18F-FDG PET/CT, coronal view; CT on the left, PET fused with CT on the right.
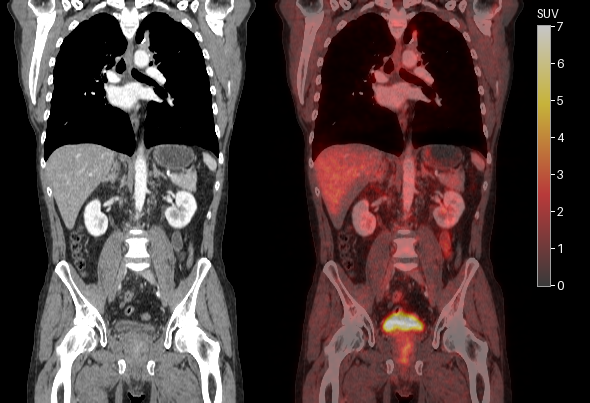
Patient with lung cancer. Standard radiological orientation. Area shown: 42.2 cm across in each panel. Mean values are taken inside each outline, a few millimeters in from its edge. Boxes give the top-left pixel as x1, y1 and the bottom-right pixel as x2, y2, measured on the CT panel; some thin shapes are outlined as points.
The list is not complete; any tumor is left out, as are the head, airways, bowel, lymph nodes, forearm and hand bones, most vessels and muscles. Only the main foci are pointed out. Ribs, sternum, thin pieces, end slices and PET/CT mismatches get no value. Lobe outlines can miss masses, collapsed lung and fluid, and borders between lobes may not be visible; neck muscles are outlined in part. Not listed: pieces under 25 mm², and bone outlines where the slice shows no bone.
The plane lies in the middle of the trunk.
Left adrenal gland at x1=153 y1=163 x2=165 y2=177. The right adrenal gland is at x1=104 y1=169 x2=117 y2=183. Urinary bladder x1=115 y1=321 x2=154 y2=333: peak above SUV 7, the top of the scale. Left kidney x1=165 y1=189 x2=196 y2=228: SUVmean 1.7, similar to the liver. Right kidney, x1=83 y1=199 x2=107 y2=235, SUVmean 1.8, similar to the liver. Liver, x1=46 y1=144 x2=113 y2=228, SUVmean 2.0. Left lower lobe, x1=145 y1=62 x2=217 y2=156 and x1=155 y1=88 x2=166 y2=98, SUVmean 0.3, well below the liver. The right lower lobe is at x1=45 y1=45 x2=133 y2=160, SUVmean 0.3, well below the liver. Left upper lobe x1=136 y1=13 x2=202 y2=74: SUVmean 0.3, well below the liver. Right upper lobe, x1=60 y1=13 x2=125 y2=72, SUVmean 0.4, well below the liver. Pancreas x1=171 y1=172 x2=196 y2=190: SUVmean 1.6, below the liver. The spleen is at x1=202 y1=152 x2=215 y2=171, SUVmean 1.4, below the liver. The stomach is at x1=153 y1=144 x2=193 y2=170, SUVmean 0.8, below the liver. The left atrium is at x1=109 y1=84 x2=136 y2=108, SUVmean 1.6, below the liver. Aorta x1=134 y1=141 x2=146 y2=209 and x1=134 y1=51 x2=147 y2=68: SUVmean 1.8, similar to the liver. Left iliac vein x1=141 y1=268 x2=155 y2=284 and x1=159 y1=289 x2=166 y2=305: SUVmean 1.3, below the liver. Right iliac vein outline 122,262 125,266 125,273 119,281 113,299 108,301 109,291 115,282: SUVmean 1.4, below the liver. Portal and splenic vein: x1=169 y1=174 x2=175 y2=179. The pulmonary artery is at x1=147 y1=67 x2=166 y2=83 and x1=108 y1=73 x2=119 y2=81, SUVmean 1.6, below the liver. The left gluteus medius is at x1=204 y1=270 x2=226 y2=333, SUVmean 0.9. Right gluteus medius x1=40 y1=274 x2=60 y2=344: SUVmean 0.9. The left gluteus minimus is at x1=195 y1=287 x2=213 y2=335, SUVmean 0.9. Right gluteus minimus, x1=56 y1=285 x2=74 y2=335, SUVmean 0.9. Left iliopsoas, x1=151 y1=225 x2=196 y2=306, SUVmean 1.0. Right iliopsoas outline 112,231 119,232 119,239 121,240 118,267 114,280 103,300 103,305 98,310 75,284 71,275 71,268 74,268 77,275 87,285 96,283 98,280 100,253 106,238: SUVmean 0.9. The left ilium and acetabulum are at outline 202,257 205,257 209,265 199,281 195,294 193,316 196,321 196,327 195,329 183,327 179,331 176,329 172,331 170,344 166,348 164,341 170,317 175,307 192,286 197,275 198,262, SUVmean 0.9. The left inferior pubic (ischiopubic) ramus is at x1=147 y1=360 x2=154 y2=374. The right ilium and acetabulum are at outline 59,261 67,262 70,276 76,288 99,313 105,328 105,346 102,346 100,342 101,336 96,329 92,331 89,327 75,327 75,322 73,321 76,314 75,302 67,285 56,271 57,262, SUVmean 0.9. Right inferior pubic (ischiopubic) ramus at x1=118 y1=360 x2=124 y2=374. Left clavicle: x1=177 y1=0 x2=187 y2=10. The right clavicle is at x1=71 y1=0 x2=81 y2=8. The left femur is at x1=175 y1=326 x2=221 y2=402, SUVmean 0.4. Right femur x1=51 y1=326 x2=95 y2=402: SUVmean 0.5. Left humerus x1=205 y1=0 x2=232 y2=18: SUVmean 0.6. The right humerus is at x1=28 y1=0 x2=54 y2=16, SUVmean 0.2. The left scapula is at x1=205 y1=13 x2=222 y2=35 and x1=191 y1=0 x2=198 y2=10, SUVmean 1.0. Right scapula, outline 54,9 55,18 47,32 39,58 34,102 32,102 29,91 29,71 37,31 37,17 46,17 and x1=62 y1=0 x2=69 y2=10, SUVmean 1.0. Vertebrae (parts of six levels) x1=108 y1=0 x2=123 y2=6 and x1=134 y1=0 x2=152 y2=6 and x1=123 y1=9 x2=127 y2=12 and x1=132 y1=9 x2=135 y2=12 and x1=120 y1=11 x2=138 y2=27 and x1=122 y1=28 x2=135 y2=38 and x1=129 y1=229 x2=141 y2=233 and x1=125 y1=238 x2=149 y2=256 and x1=126 y1=262 x2=147 y2=271: SUVmean 1.4. The right ribs are at x1=94 y1=2 x2=104 y2=8 and x1=114 y1=13 x2=119 y2=18 and x1=69 y1=21 x2=77 y2=29 and x1=56 y1=37 x2=62 y2=46 and x1=49 y1=58 x2=54 y2=66 and x1=48 y1=75 x2=52 y2=83 and x1=46 y1=92 x2=51 y2=100 and x1=43 y1=111 x2=48 y2=119 and x1=40 y1=131 x2=45 y2=143 and x1=40 y1=157 x2=44 y2=166 and x1=47 y1=187 x2=50 y2=194. Left ribs at x1=155 y1=2 x2=166 y2=6 and x1=139 y1=11 x2=146 y2=18 and x1=181 y1=19 x2=190 y2=27 and x1=194 y1=32 x2=201 y2=40 and x1=202 y1=49 x2=208 y2=59 and x1=206 y1=66 x2=211 y2=76 and x1=210 y1=86 x2=215 y2=93 and x1=212 y1=103 x2=217 y2=113 and x1=214 y1=126 x2=218 y2=138 and x1=218 y1=152 x2=222 y2=162 and x1=216 y1=182 x2=218 y2=188 and x1=207 y1=212 x2=210 y2=216.
Increased uptake in or close to the urinary bladder lies at x1=115 y1=311 x2=154 y2=331; peak above SUV 7, the top of the scale.